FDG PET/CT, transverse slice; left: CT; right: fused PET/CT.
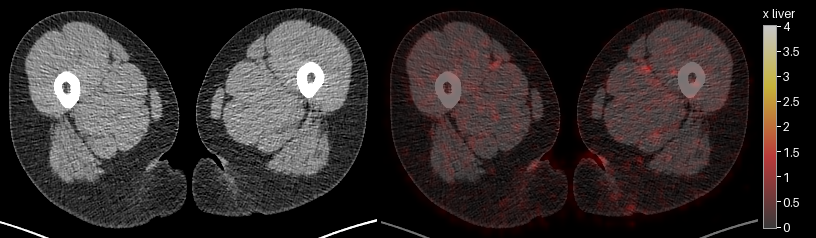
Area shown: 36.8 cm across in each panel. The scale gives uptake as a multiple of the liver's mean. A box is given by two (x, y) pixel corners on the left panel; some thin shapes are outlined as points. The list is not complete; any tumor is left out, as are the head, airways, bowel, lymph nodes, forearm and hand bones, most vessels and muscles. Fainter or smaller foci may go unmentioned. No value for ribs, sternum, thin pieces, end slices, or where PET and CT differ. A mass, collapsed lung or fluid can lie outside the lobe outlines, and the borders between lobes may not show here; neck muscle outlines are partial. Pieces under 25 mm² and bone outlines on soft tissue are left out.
Upper thighs.
Anatomy and uptake:
Left gluteus maximus: (282, 123)-(324, 168); mean uptake 0.2 times the liver's
Right gluteus maximus: (54, 131)-(94, 176); mean uptake 0.2 times the liver's
Left femur: (296, 61)-(323, 98); mean uptake 0.2 times the liver's
Right femur: (54, 71)-(80, 108); mean uptake 0.2 times the liver's